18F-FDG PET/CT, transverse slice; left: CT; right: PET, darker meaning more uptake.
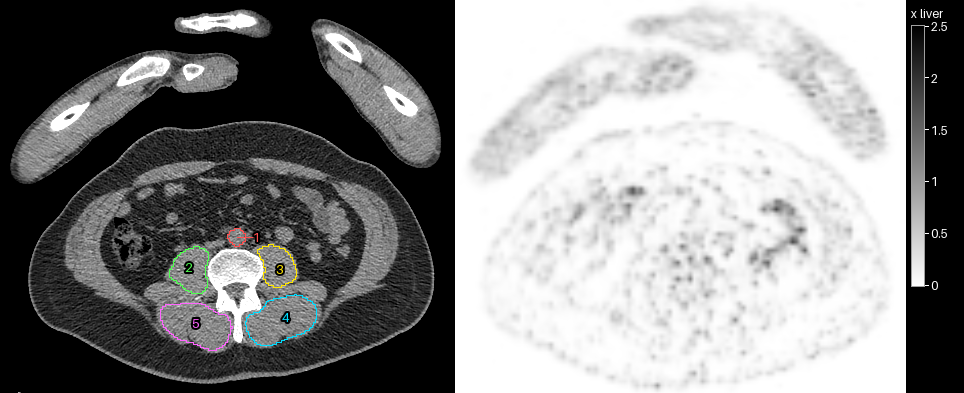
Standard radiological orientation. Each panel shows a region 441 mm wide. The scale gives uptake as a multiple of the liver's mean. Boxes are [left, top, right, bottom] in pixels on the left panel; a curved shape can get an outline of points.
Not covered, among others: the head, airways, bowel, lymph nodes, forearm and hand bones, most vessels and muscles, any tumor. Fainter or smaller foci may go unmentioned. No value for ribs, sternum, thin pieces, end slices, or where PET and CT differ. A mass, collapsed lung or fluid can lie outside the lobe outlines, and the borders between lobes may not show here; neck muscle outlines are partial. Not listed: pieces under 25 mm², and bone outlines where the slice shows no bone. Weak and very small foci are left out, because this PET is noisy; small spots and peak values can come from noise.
Abdomen.
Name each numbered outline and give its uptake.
1: aorta, mean uptake 0.4 times the liver's
2: right psoas, mean uptake 0.2 times the liver's
3: left psoas, mean uptake 0.2 times the liver's
4: left deep back muscles, mean uptake 0.1 times the liver's
5: right deep back muscles, mean uptake 0.1 times the liver's
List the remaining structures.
Vertebrae (parts of two levels): [208, 249, 262, 311] and outline 245,297 252,301 255,308 239,314 242,336 241,340 236,340 234,314 230,310 223,310 222,306 228,298 233,300 235,307 239,309 240,301; mean uptake 0.4 times the liver's